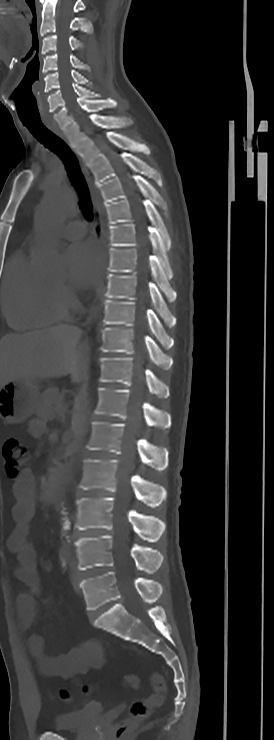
CT, side view through the middle of the spine, bone window.
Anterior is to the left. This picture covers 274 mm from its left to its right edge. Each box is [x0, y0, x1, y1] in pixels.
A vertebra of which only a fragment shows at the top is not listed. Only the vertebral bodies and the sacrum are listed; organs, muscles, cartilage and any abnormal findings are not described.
C2 at [39, 0, 57, 33] (only partly shown). The C3 vertebra is at [43, 34, 57, 48]. C4 at [44, 54, 57, 67]. C5: [46, 72, 58, 85]. C6: [49, 92, 62, 106]. C7: [56, 108, 70, 123]. T1 at [67, 123, 82, 142]. T2 at [78, 139, 98, 159]. T3 at [92, 156, 112, 179]. The T4 vertebra is at [100, 177, 122, 199]. T5: [107, 199, 130, 221]. T6 at [111, 223, 135, 243]. T7 at [110, 248, 136, 269]. The T8 vertebra is at [107, 274, 136, 295]. T9: [105, 300, 135, 323]. T10: [102, 326, 133, 350]. The T11 vertebra is at [100, 356, 132, 381]. The T12 vertebra is at [98, 386, 129, 415]. The L1 vertebra is at [89, 420, 122, 450]. L2 at [81, 458, 116, 487]. L3: [77, 496, 113, 527]. L4: [77, 535, 112, 567]. L5: [81, 572, 119, 607]. Sacrum and coccyx at [94, 602, 185, 727].